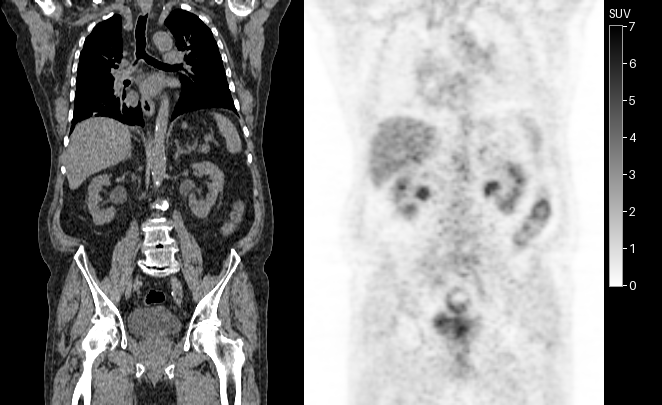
PET/CT with FDG, coronal slice; CT on the left, PET in inverted gray scale on the right.
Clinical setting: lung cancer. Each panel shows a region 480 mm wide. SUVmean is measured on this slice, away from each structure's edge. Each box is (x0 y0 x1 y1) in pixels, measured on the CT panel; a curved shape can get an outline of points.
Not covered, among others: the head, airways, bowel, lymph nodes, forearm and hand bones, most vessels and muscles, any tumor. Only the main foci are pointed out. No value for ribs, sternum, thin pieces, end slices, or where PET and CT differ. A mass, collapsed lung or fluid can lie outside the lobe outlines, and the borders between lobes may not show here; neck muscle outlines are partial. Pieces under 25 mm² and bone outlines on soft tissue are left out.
The plane lies in the middle of the trunk.
On this slice:
- Left adrenal gland: (174 139 188 158)
- Right adrenal gland: (123 150 130 160)
- Urinary bladder: (130 309 179 335) and (130 313 134 321); peak SUV 5.8 in this picture
- Left kidney: (188 161 223 216); SUVmean 2.9, similar to the liver
- Right kidney: (87 174 114 224); SUVmean 2.5, similar to the liver
- Liver: (65 118 130 188); SUVmean 2.7
- Left lower lobe: (171 79 235 119); SUVmean 0.5, well below the liver
- Right lower lobe: (70 92 143 132); SUVmean 0.6, well below the liver
- Right middle lobe: (75 82 111 98)
- Left upper lobe: (164 9 231 100); SUVmean 0.7, well below the liver
- Right upper lobe: (75 15 121 91); SUVmean 0.5, well below the liver
- Pancreas: (199 144 209 151)
- Spleen: (210 112 240 153); SUVmean 1.7, below the liver
- Stomach: (182 124 185 126)
- Left atrium: (142 77 158 93)
- Aorta: (149 94 169 186) and (153 32 171 51); SUVmean 2.3, similar to the liver
- Right iliac artery: (125 281 130 297)
- Left iliac vein: (171 276 181 297); SUVmean 1.9, below the liver
- Right iliac vein: (133 277 137 290)
- Portal and splenic vein: (205 137 214 141)
- Pulmonary artery: (164 51 181 65) and (117 69 132 81); SUVmean 1.9, below the liver
- Left gluteus medius: (231 264 254 331); SUVmean 1.1
- Right gluteus medius: (58 264 80 338); SUVmean 1.0
- Left gluteus minimus: (218 285 233 335); SUVmean 1.0
- Right gluteus minimus: (76 276 92 327); SUVmean 1.0
- Left iliopsoas: outline 174,212 179,214 184,228 195,240 200,257 201,279 208,274 217,272 222,262 228,259 224,275 199,299 194,297 182,271 180,242 175,228; SUVmean 1.1
- Right iliopsoas: (91 223 136 301); SUVmean 1.4
- Left ilium and acetabulum: outline 231,247 238,255 239,260 235,269 226,279 219,294 215,316 220,323 217,327 203,327 195,335 190,336 189,348 184,350 183,347 194,309 199,300 225,275 229,267; SUVmean 0.9
- Left inferior pubic (ischiopubic) ramus: (166 364 174 378)
- Right ilium and acetabulum: outline 80,246 83,246 86,267 93,280 118,309 126,339 125,348 122,348 121,337 116,331 104,325 94,325 91,320 96,312 93,294 86,277 74,258; SUVmean 1.1
- Right inferior pubic (ischiopubic) ramus: (136 364 143 376)
- Sacrum: (143 266 172 275)
- Right clavicle: (93 0 100 3)
- Left femur: (192 324 243 404); SUVmean 0.7
- Right femur: outline 100,322 107,322 114,326 117,342 113,348 107,346 92,360 89,404 71,404 73,392 82,374 85,359 85,354 81,350 81,343 93,324 99,324; SUVmean 0.7
- Left humerus: (228 0 254 16); SUVmean 0.7
- Right humerus: (35 0 54 14); SUVmean 0.8
- Left scapula: (216 0 221 3)
- Vertebrae (parts of three levels): (156 204 159 207) and (149 217 165 222) and (143 227 173 245) and (140 247 177 265); SUVmean 2.3
- Right ribs: (102 13 111 18) and (88 22 94 31) and (79 37 83 46) and (75 51 78 57) and (72 64 76 72) and (70 77 74 85) and (70 90 73 100) and (68 111 71 121) and (64 137 67 145) and (61 165 64 171)
- Left ribs: (181 4 190 10) and (199 15 207 23) and (211 28 216 35) and (217 41 222 48) and (222 54 226 61) and (225 67 229 76) and (229 82 233 91) and (234 99 238 110) and (243 126 247 136) and (248 154 250 162)
Increased uptake in or close to the urinary bladder lies at (132 317 163 336) and (145 306 155 312); brightest of these: peak SUV 5.9 in this picture. On PET there is increased uptake at (181 182 192 194) and (213 178 216 183), in or next to the left kidney (highest among them: peak SUV 5.3 in this picture). Increased uptake in or close to the right kidney lies at (95 186 100 188); peak SUV 5.0 in this picture.
There is also increased uptake at (233 201 240 205) (peak SUV 4.3 in this picture), outside the named organs. Uptake is also increased at (112 187 123 198) (peak SUV 5.4 in this picture).